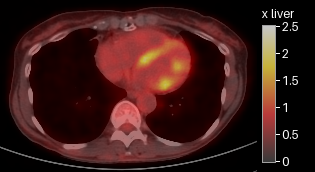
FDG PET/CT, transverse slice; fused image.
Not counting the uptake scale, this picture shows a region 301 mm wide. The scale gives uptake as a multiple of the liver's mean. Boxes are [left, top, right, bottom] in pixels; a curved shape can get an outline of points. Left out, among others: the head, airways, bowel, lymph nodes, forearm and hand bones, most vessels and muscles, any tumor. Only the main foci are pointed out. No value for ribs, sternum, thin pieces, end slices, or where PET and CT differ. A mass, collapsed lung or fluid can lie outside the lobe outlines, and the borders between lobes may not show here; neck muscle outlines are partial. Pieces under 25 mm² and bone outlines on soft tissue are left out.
Thoracic level.
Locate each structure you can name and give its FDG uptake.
Left lower lobe [146, 68, 224, 141]: mean uptake 0.2 times the liver's. The right lower lobe is at [30, 46, 125, 142], mean uptake 0.2 times the liver's. Right middle lobe at [41, 29, 97, 61]. Left upper lobe [182, 32, 222, 70]: mean uptake 0.2 times the liver's. The myocardium is at outline 170,39 178,40 187,47 189,66 180,82 169,88 160,88 157,84 169,81 180,71 184,61 181,48 171,44 145,56 138,64 136,59 149,47. Left atrium, [130, 67, 156, 86], mean uptake 0.7 times the liver's. The right atrium is at [94, 41, 134, 80], mean uptake 0.7 times the liver's. Left ventricle, [139, 45, 183, 83], mean uptake 0.9 times the liver's. Right ventricle, [119, 29, 170, 59], mean uptake 0.7 times the liver's. The aorta is at [136, 92, 156, 113], mean uptake 0.6 times the liver's. The left deep back muscles are at [131, 142, 167, 157], mean uptake 0.3 times the liver's. Right deep back muscles, [89, 142, 123, 158], mean uptake 0.3 times the liver's. Sternum at [124, 24, 134, 30]. The vertebra is at [111, 101, 140, 128] and [111, 131, 146, 146], mean uptake 0.8 times the liver's. Right ribs at [50, 33, 64, 41] and [29, 45, 39, 55] and [25, 64, 30, 77] and [29, 89, 32, 103] and [32, 117, 44, 134] and [64, 144, 86, 148]. Left ribs: [196, 32, 213, 40] and [219, 44, 228, 54] and [224, 63, 228, 75] and [221, 89, 225, 103] and [202, 119, 218, 139] and [156, 137, 180, 145].